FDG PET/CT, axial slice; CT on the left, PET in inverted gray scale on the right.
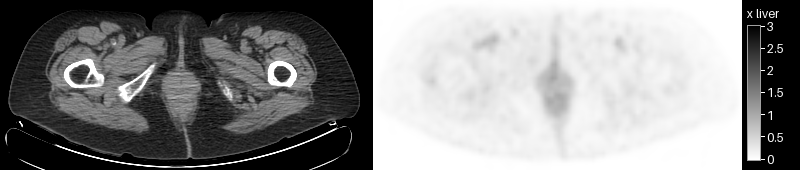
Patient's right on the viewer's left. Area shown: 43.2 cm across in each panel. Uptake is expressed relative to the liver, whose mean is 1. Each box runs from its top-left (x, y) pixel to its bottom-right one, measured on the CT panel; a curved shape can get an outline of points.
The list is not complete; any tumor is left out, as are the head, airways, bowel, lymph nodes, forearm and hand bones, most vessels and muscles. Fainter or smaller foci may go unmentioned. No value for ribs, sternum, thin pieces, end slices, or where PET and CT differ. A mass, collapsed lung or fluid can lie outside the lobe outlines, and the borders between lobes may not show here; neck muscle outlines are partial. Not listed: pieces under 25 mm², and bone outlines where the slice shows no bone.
The slice passes through the pelvis.
Left gluteus maximus (229, 94) to (306, 132): mean uptake 0.2 times the liver's. Right gluteus maximus, (55, 94) to (145, 130), mean uptake 0.2 times the liver's. Left ischium: (221, 85) to (231, 98). Right inferior pubic (ischiopubic) ramus and ischium, outline (153, 64) (153, 70) (141, 89) (128, 101) (123, 101) (118, 94) (118, 88) (135, 79), mean uptake 0.2 times the liver's. Left femur (267, 60) to (296, 86): mean uptake 0.2 times the liver's. Right femur, (63, 58) to (103, 87), mean uptake 0.2 times the liver's.